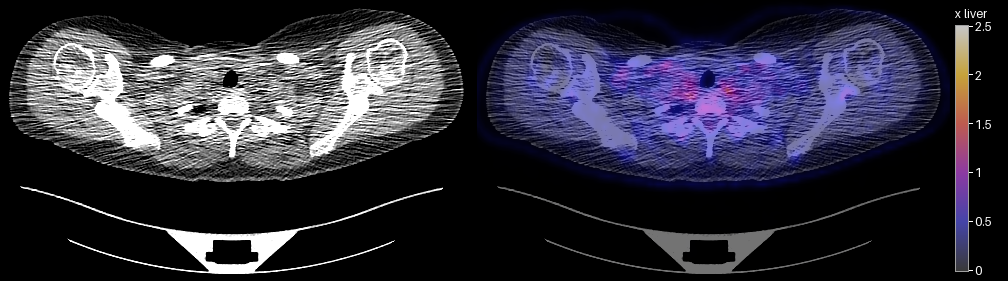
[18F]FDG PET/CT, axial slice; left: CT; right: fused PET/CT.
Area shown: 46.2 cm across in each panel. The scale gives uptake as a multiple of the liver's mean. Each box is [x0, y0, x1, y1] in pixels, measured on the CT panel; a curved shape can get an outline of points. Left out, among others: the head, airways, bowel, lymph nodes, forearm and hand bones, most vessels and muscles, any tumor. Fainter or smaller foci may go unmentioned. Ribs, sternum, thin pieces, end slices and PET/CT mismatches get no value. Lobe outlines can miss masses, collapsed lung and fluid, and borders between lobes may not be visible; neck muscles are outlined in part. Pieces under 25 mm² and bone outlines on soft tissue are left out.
The slice passes through the thoracic inlet.
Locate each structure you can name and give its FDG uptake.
Anatomy and uptake:
Left thyroid lobe: [233, 60, 246, 70]
Right thyroid lobe: [225, 61, 232, 66]
Left deep back muscles: [239, 132, 263, 157]; mean uptake 0.3 times the liver's
Right deep back muscles: [200, 132, 227, 157]; mean uptake 0.3 times the liver's
Left clavicle: [277, 53, 298, 63]
Right clavicle: [151, 55, 174, 67]
Left humerus: [366, 39, 407, 86]; mean uptake 0.3 times the liver's
Right humerus: [54, 43, 95, 91]; mean uptake 0.3 times the liver's
Left scapula: outline 349,54 354,57 351,70 367,73 383,91 369,97 368,109 331,148 316,153 312,144 335,125 347,102 341,85; mean uptake 0.4 times the liver's
Right scapula: outline 107,54 115,58 122,81 122,89 114,101 128,109 128,116 135,123 156,135 156,144 128,145 114,127 95,112 97,98 82,96 81,91 95,76 108,70; mean uptake 0.4 times the liver's
Vertebrae (parts of two levels): [219, 95, 247, 114] and [200, 119, 224, 135] and [242, 119, 266, 137] and [227, 130, 239, 157]; mean uptake 0.8 times the liver's
Right ribs: [177, 104, 192, 114] and [184, 116, 212, 131]
Left ribs: [277, 105, 292, 114] and [254, 116, 287, 132]